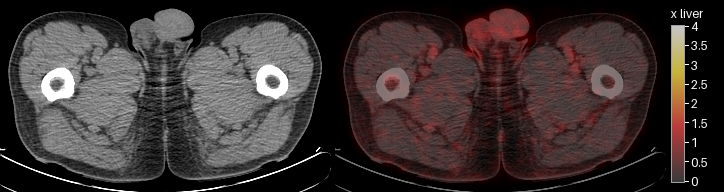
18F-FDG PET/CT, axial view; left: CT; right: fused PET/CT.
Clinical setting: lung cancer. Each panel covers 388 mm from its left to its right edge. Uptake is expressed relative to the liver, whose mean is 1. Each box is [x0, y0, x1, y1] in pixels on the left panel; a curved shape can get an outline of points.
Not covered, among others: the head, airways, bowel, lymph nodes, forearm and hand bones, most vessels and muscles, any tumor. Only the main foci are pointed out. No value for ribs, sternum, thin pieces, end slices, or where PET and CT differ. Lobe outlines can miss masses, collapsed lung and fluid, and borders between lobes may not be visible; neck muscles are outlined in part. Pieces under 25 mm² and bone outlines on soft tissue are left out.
Upper thighs.
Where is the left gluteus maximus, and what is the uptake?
At [210, 108, 290, 164]; mean uptake 0.2 times the liver's.
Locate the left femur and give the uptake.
At [256, 65, 287, 97]; mean uptake 0.2 times the liver's.
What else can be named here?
Right gluteus maximus: [39, 112, 122, 167]; mean uptake 0.3 times the liver's
Right femur: [41, 67, 74, 100]; mean uptake 0.4 times the liver's